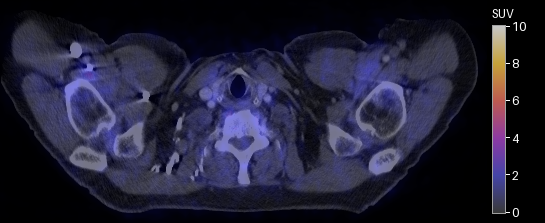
PET/CT with FDG, axial view; PET fused with CT.
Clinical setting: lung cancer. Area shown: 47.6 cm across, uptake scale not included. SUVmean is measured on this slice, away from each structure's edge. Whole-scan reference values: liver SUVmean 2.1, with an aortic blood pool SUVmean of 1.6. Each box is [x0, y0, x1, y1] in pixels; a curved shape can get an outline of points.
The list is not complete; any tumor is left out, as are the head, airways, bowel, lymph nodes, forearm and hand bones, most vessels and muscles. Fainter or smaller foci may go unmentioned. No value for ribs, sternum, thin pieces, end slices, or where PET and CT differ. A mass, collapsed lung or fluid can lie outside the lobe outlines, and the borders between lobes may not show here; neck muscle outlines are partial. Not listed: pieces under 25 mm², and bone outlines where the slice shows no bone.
Level of the lower cervical spine.
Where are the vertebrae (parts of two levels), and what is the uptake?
Outline 249,112 257,118 261,128 276,133 267,137 265,147 251,154 247,163 248,184 243,184 238,180 238,158 231,151 215,147 215,143 223,139 223,132 220,131 216,139 208,137 215,129 223,127 226,118 and [204, 148, 208, 154]; mean SUV 1.6.
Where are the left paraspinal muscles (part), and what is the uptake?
At [251, 151, 279, 180]; mean SUV 0.9.
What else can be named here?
Right paraspinal muscles (part): [208, 154, 236, 182]; mean SUV 1.0
Right scapula: [71, 131, 115, 170]; mean SUV 0.4
Left clavicle: [328, 124, 361, 153]; mean SUV 0.8
Left scapula: [370, 147, 399, 174]; mean SUV 0.9
Right humerus: [65, 77, 114, 141]; mean SUV 1.0
Right lobe of the thyroid: [212, 80, 220, 98]
Left lobe of the thyroid: [258, 82, 266, 103]
Left humerus: [355, 81, 406, 142]; mean SUV 0.7
Right clavicle: [113, 122, 143, 155]; mean SUV 0.6